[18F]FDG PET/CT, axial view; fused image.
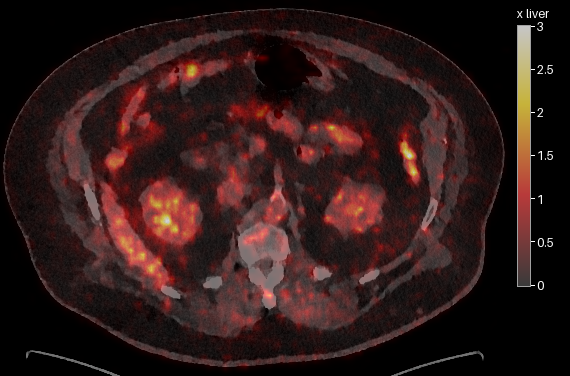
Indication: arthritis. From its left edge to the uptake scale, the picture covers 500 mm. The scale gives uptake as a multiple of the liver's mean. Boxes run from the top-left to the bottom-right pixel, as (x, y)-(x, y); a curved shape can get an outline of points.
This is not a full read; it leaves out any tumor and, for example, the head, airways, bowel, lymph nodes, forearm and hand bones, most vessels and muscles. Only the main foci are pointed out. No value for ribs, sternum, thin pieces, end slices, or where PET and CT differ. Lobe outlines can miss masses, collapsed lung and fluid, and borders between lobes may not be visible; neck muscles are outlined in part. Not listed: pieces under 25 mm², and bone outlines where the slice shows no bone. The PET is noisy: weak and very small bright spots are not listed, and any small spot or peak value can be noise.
Abdomen.
The left kidney is at (324, 180)-(384, 231), mean uptake 0.8 times the liver's. Right kidney (138, 175)-(201, 244): mean uptake 1.2 times the liver's. Liver outline (106, 188) (122, 212) (120, 216) (139, 238) (142, 247) (162, 266) (165, 279) (159, 279) (129, 262) (116, 248) (101, 199): here 1.2 times the whole liver's mean. Pancreas (218, 143)-(251, 176): mean uptake 0.4 times the liver's. Stomach (252, 43)-(327, 87): mean uptake 0.1 times the liver's. The aorta is at (264, 197)-(286, 217), mean uptake 0.7 times the liver's. Inferior vena cava, (216, 180)-(249, 204), mean uptake 0.6 times the liver's. Left deep back muscles (277, 275)-(351, 325): mean uptake 0.4 times the liver's. Right deep back muscles, (191, 283)-(260, 331), mean uptake 0.3 times the liver's. Left psoas at (294, 246)-(299, 255). The vertebrae (parts of two levels) are at (239, 223)-(287, 283) and (253, 272)-(281, 308), mean uptake 0.5 times the liver's. Right ribs: (84, 184)-(99, 218) and (203, 276)-(220, 286) and (161, 287)-(179, 297). The left ribs are at (421, 199)-(436, 229) and (314, 267)-(330, 279) and (360, 270)-(377, 283).
On PET there is increased uptake at (161, 215)-(170, 224), in or next to the right kidney (peak above 3 times the liver's mean, the top of the scale).